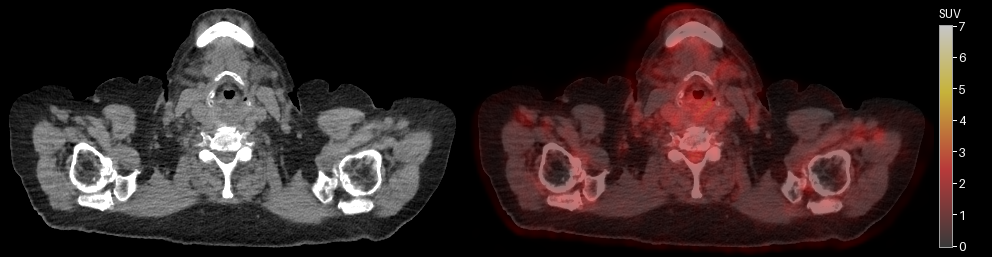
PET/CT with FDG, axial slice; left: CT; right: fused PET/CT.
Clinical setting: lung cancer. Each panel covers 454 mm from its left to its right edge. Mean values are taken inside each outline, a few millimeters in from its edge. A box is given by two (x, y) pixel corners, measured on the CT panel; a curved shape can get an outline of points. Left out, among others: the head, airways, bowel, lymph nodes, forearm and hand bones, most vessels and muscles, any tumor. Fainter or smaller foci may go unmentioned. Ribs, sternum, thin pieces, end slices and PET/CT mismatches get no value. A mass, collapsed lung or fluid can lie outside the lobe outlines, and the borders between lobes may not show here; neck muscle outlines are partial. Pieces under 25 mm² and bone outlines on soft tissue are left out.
Level of the lower cervical spine.
Outlined structures:
- Left deep back muscles (part): (235, 167)-(261, 196); SUVmean about 0.9
- Right deep back muscles (part): (192, 167)-(219, 194); SUVmean about 0.9
- Left clavicle: (313, 173)-(337, 201); SUVmean about 0.8
- Right clavicle: (114, 174)-(136, 200); SUVmean about 1.1
- Left humerus: (338, 149)-(381, 196); SUVmean about 0.7
- Right humerus: (70, 143)-(113, 192); SUVmean about 0.7
- Left scapula: (340, 196)-(371, 213) and (336, 172)-(341, 185); SUVmean about 1.4
- Right scapula: (79, 172)-(116, 210); SUVmean about 1.5
- Cervical vertebrae (parts of three levels): (219, 127)-(231, 129) and (198, 129)-(246, 149) and outline (244, 147) (250, 149) (250, 155) (240, 156) (235, 161) (229, 173) (231, 196) (224, 197) (226, 179) (223, 170) (214, 159) (201, 158) (199, 154) (207, 150) (221, 163) (230, 164) and (238, 157)-(249, 160); SUVmean about 1.5